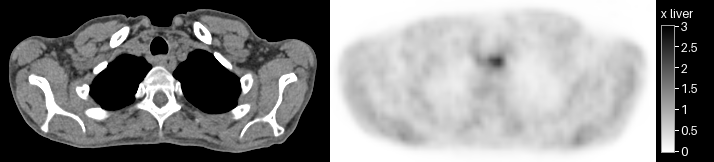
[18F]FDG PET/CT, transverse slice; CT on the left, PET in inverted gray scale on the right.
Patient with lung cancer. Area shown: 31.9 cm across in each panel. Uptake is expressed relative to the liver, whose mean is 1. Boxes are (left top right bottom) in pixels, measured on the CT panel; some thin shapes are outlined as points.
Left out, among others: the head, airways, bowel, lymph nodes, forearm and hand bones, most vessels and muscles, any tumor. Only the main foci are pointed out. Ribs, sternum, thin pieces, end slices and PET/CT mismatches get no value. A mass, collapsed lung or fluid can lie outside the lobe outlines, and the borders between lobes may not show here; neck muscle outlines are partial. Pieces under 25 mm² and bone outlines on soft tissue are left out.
Lower neck and top of the chest.
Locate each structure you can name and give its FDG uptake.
The upper lobe of the left lung is at (174 50 240 112), about 0.3 x liver. Upper lobe of the right lung (91 55 150 108): about 0.3 x liver. Left paraspinal muscles (165 113 195 134): about 0.8 x liver. Right paraspinal muscles, (124 112 156 132), about 0.8 x liver. Left clavicle at (193 22 211 43). Right clavicle at (110 27 129 47). Left scapula: outline 288,73 293,73 296,79 283,89 275,112 275,120 282,129 281,133 276,135 266,121 260,120 250,124 240,134 249,122 264,117 274,107 279,95 279,79. The right scapula is at outline 31,75 44,78 55,102 63,110 76,115 82,125 70,115 56,114 44,130 42,126 47,116 45,95 40,87 29,81, about 0.5 x liver. Vertebrae (parts of two levels): (144 67 173 84) and outline 167,84 172,84 173,97 180,108 168,114 161,126 152,112 134,108 134,105 144,100 147,87. Right ribs: (94 62 106 74) and (136 84 144 95) and (77 85 89 98) and (87 109 107 118). Left ribs: (214 53 230 69) and (241 75 252 92) and (175 83 180 92) and (231 105 249 118).
A focus of increased uptake lies in the lower neck or upper chest, near the midline, next to the spine, at (156 54 174 68); up to 2.4 x liver.